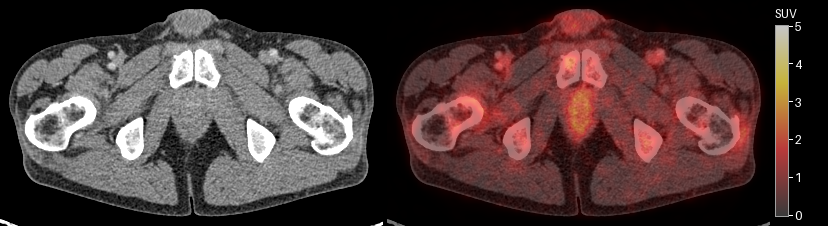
18F-FDG PET/CT, axial slice; left: CT; right: fused PET/CT.
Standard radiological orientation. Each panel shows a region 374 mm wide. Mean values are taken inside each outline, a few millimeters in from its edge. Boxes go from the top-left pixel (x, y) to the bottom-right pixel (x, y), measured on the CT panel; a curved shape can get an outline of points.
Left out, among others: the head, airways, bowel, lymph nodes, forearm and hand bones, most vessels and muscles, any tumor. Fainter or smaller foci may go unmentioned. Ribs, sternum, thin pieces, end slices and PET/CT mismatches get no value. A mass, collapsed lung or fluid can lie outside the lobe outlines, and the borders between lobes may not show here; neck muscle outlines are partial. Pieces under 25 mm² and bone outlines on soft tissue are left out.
The slice passes through the pelvis.
| Structure | Location | Uptake |
|---|---|---|
| left gluteus maximus | (208, 153) to (348, 203) | SUVmean 0.6 |
| right gluteus maximus | (44, 153) to (174, 201) | SUVmean 0.6 |
| left iliopsoas | (283, 59) to (313, 91) | SUVmean 0.7 |
| right iliopsoas | (69, 62) to (106, 92) | SUVmean 0.8 |
| left ischium | (248, 119) to (274, 161) | SUVmean 1.7 |
| left pubic body | (195, 47) to (219, 88) | SUVmean 1.6 |
| right ischium | (117, 118) to (142, 160) | SUVmean 1.3 |
| right pubic body | (169, 50) to (193, 88) | SUVmean 1.7 |
| left femur | (288, 96) to (352, 154) | SUVmean 0.9 |
| right femur | (25, 96) to (96, 150) | SUVmean 1.0 |